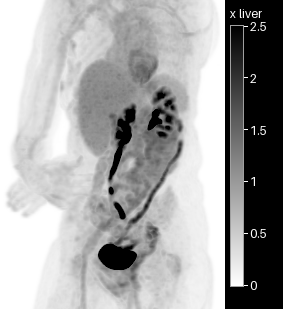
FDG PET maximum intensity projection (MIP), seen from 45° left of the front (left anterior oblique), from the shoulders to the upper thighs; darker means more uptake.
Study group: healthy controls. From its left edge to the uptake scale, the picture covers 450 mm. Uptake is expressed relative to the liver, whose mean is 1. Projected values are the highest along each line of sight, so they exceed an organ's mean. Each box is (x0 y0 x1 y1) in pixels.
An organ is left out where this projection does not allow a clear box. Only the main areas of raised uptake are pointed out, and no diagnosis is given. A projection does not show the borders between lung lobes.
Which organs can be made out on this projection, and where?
[{"structure": "heart", "location": "(101 36 158 88)", "uptake": "up to 1.7 x liver"}, {"structure": "liver", "location": "(72 60 143 159)", "uptake": "around 1.1 on the scale as projected"}, {"structure": "left kidney", "location": "(145 84 179 149)", "uptake": "peak above the display maximum of 2.5 x liver"}, {"structure": "right kidney", "location": "(109 100 138 160)", "uptake": "peak above the display maximum of 2.5 x liver"}, {"structure": "bladder", "location": "(96 244 138 270)", "uptake": "peak above the display maximum of 2.5 x liver"}]
Further increased uptake at (113 201 126 219), (118 244 134 249) and (107 186 113 194) (brightest of these: peak above the display maximum of 2.5 x liver) lies outside the named organs, though on this projection it may overlap them. There is also increased uptake at (107 149 122 180) on this projection (peak above the display maximum of 2.5 x liver).